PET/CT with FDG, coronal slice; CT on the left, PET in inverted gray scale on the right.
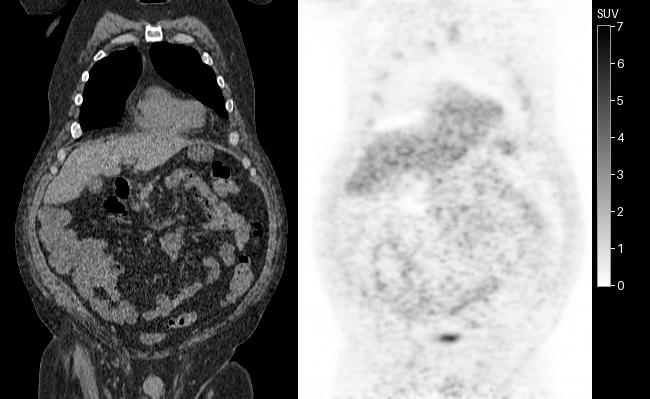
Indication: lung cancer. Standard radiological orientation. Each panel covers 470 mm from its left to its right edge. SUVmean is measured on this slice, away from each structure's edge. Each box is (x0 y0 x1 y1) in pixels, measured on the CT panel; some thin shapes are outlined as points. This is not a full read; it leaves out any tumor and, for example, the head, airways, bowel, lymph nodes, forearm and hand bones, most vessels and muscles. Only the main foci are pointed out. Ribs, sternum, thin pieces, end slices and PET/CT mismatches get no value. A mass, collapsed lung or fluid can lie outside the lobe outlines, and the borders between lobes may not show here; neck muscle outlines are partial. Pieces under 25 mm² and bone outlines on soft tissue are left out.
The plane lies in the front part of the trunk.
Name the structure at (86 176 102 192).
Gallbladder, SUVmean 1.4, below the liver.
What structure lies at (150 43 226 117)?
Left upper lobe, SUVmean 0.3, well below the liver.
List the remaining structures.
Urinary bladder: (140 335 159 344); peak SUV 5.5 in this picture
Sternum: (145 26 161 40)
Stomach: (187 142 212 162); SUVmean 1.2, below the liver
Right middle lobe: (80 81 133 130); SUVmean 0.3, well below the liver
Left ribs: (203 52 210 65) and (217 77 223 87) and (226 99 231 111)
Liver: (43 133 193 203); SUVmean 2.2
Myocardium: (177 99 206 130); SUVmean 2.0, similar to the liver
Portal and splenic vein: (123 161 132 164)
Right upper lobe: (89 49 141 83); SUVmean 0.3, well below the liver
Right ribs: (94 51 104 61) and (82 71 87 81) and (75 96 82 104) and (70 122 79 138)
Pancreas: (139 182 151 198) and (133 202 139 209) and (155 176 158 179)
Right ventricle: (138 86 188 134); SUVmean 1.9, similar to the liver
Left ventricle: (187 107 200 123)